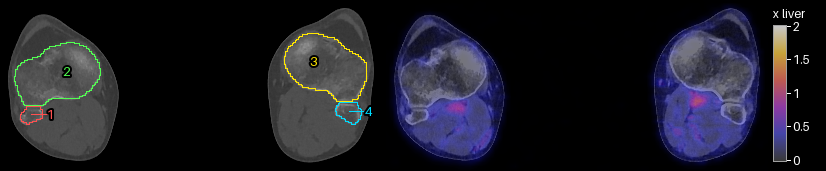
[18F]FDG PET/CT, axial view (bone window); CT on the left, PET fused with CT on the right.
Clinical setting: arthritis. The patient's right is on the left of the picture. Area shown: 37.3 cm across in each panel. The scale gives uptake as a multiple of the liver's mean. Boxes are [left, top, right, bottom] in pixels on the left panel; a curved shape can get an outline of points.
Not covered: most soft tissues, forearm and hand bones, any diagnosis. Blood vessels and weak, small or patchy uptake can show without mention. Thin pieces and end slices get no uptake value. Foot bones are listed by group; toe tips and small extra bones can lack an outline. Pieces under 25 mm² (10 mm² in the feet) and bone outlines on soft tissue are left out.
Level of the knees.
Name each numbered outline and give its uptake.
1: right fibula, mean uptake 0.1 times the liver's
2: right tibia, mean uptake 0.1 times the liver's
3: left tibia, mean uptake 0.1 times the liver's
4: left fibula, mean uptake 0.1 times the liver's